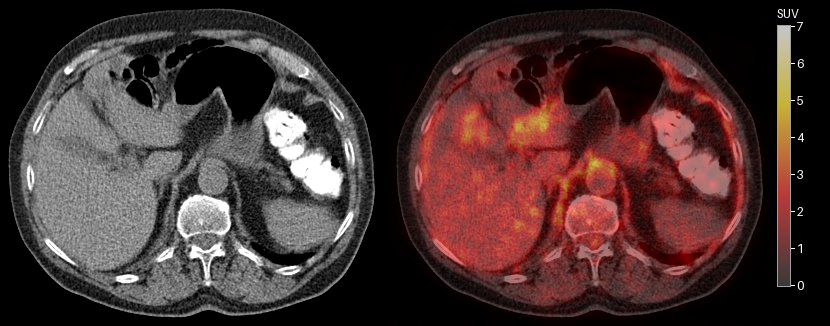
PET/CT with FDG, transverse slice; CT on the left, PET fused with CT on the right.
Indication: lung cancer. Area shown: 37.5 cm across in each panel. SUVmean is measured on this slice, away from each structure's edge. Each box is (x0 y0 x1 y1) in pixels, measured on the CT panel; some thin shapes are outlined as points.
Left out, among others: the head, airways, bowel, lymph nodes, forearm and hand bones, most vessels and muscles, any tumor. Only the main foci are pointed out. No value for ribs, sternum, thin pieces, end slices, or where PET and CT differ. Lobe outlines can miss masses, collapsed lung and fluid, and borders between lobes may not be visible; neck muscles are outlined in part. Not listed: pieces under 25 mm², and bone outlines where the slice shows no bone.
Abdominal level.
Right adrenal gland: (157 179 165 200). Gallbladder: (67 138 96 154). The liver is at (35 59 182 269), SUVmean 2.0 away from the foci. The left lower lobe is at (260 250 285 263). Pancreas: (278 178 291 189). Spleen (264 198 336 249): SUVmean 1.4. Stomach (163 45 274 166): SUVmean 0.6; within 1 cm of its outline or inside it: peak SUV 4.6 in this picture. Aorta, (198 164 228 194), SUVmean 2.0 away from the focus. Inferior vena cava: (152 167 171 180). Portal and splenic vein at (124 155 139 167). Left deep back muscles, (214 256 282 298), SUVmean 0.8. Right deep back muscles (127 259 197 301): SUVmean 1.1. Vertebra (177 196 230 237) and outline 214,245 219,245 223,255 215,255 211,259 208,269 210,283 206,284 203,262 199,257 192,258 189,253 192,247 208,250: SUVmean 2.0. The right ribs are at (34 102 49 131) and (27 165 33 187) and (44 238 74 263) and (155 246 174 261) and (115 275 137 281). Left ribs: (329 101 342 118) and (344 139 353 161) and (335 212 353 238) and (235 242 262 264) and (278 265 300 274).
A focus of increased uptake lies at the edge of the aorta, at (202 162 210 167); peak SUV 5.1 in this picture. Focal uptake in the liver, at (144 114 158 129): peak SUV 4.6 in this picture. A focus of increased uptake lies in the liver, at (128 123 133 129); peak SUV 4.5 in this picture.